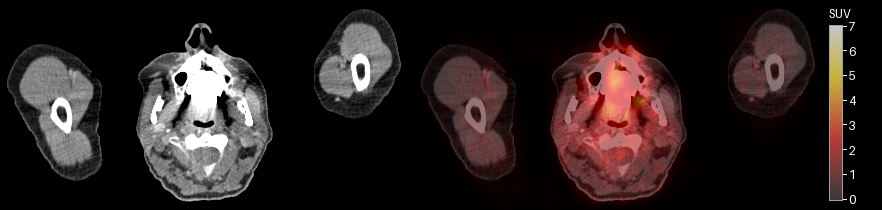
18F-FDG PET/CT, transverse slice; CT on the left, PET fused with CT on the right.
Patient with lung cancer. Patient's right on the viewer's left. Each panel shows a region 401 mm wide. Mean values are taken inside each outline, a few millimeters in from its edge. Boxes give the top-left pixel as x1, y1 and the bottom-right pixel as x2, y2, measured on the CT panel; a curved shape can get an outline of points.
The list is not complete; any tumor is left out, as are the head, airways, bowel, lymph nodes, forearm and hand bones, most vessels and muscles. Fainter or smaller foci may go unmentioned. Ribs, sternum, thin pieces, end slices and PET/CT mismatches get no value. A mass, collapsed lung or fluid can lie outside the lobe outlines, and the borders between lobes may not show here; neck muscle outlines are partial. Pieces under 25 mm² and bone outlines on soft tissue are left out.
Level of the upper cervical spine.
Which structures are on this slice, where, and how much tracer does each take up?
The left humerus is at x1=351 y1=53 x2=369 y2=89, SUVmean 0.5. The right humerus is at x1=51 y1=97 x2=71 y2=132, SUVmean 0.6. Cervical vertebrae (parts of two levels) at x1=198 y1=133 x2=226 y2=149 and x1=186 y1=135 x2=197 y2=148 and x1=170 y1=137 x2=180 y2=146 and x1=206 y1=166 x2=212 y2=172.